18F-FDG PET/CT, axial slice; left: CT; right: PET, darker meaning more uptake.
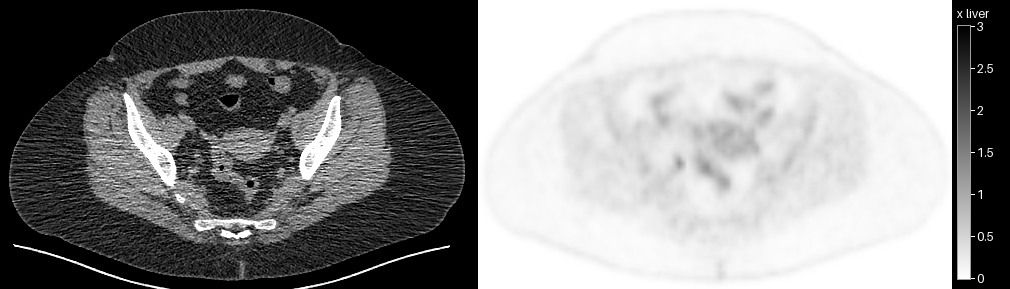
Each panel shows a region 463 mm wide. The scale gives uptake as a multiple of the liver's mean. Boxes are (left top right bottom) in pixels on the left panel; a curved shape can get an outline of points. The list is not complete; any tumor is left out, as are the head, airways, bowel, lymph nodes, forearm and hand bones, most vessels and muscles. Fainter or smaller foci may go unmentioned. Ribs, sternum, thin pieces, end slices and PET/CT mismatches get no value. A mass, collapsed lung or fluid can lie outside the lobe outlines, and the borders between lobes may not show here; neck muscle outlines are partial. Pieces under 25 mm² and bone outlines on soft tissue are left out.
Pelvis.
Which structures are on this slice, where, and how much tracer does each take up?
| Structure | Location | Uptake |
|---|---|---|
| left external iliac artery | (288 107 295 113) | - |
| right external iliac artery | (179 111 186 119) | - |
| left external iliac vein | (277 113 290 127) | - |
| right external iliac vein | (184 117 195 130) | - |
| left gluteus maximus | outline 377,159 383,159 386,170 373,189 325,213 303,229 280,235 277,229 280,222 315,201 325,191 366,170 | mean uptake 0.3 times the liver's |
| right gluteus maximus | outline 90,165 101,168 137,193 186,217 195,230 193,236 179,235 103,198 91,183 | mean uptake 0.3 times the liver's |
| left gluteus medius | (319 87 383 184) | mean uptake 0.3 times the liver's |
| right gluteus medius | outline 96,97 106,102 107,127 119,149 156,179 158,192 142,189 91,158 85,114 88,104 | mean uptake 0.3 times the liver's |
| left gluteus minimus | (331 91 360 153) | mean uptake 0.3 times the liver's |
| right gluteus minimus | outline 110,96 118,97 121,102 127,133 147,163 123,149 114,135 | mean uptake 0.2 times the liver's |
| left iliopsoas | (288 82 336 146) | mean uptake 0.4 times the liver's |
| right iliopsoas | (133 94 183 149) | mean uptake 0.4 times the liver's |
| left ilium | (299 94 341 179) | mean uptake 0.5 times the liver's |
| right ilium | outline 125,91 135,105 142,127 172,156 176,168 175,190 183,197 183,203 177,200 174,190 160,178 150,159 131,138 127,105 122,95 | mean uptake 0.5 times the liver's |
| sacrum | (194 217 275 238) | mean uptake 0.3 times the liver's |